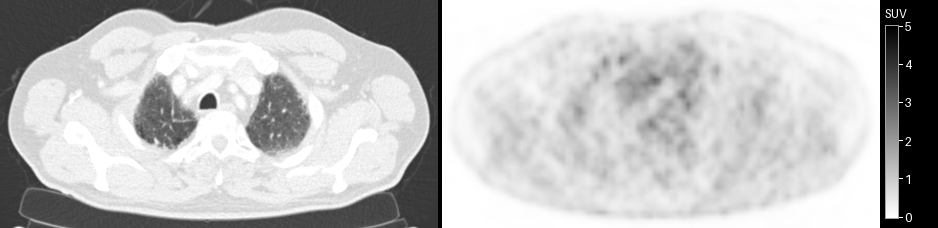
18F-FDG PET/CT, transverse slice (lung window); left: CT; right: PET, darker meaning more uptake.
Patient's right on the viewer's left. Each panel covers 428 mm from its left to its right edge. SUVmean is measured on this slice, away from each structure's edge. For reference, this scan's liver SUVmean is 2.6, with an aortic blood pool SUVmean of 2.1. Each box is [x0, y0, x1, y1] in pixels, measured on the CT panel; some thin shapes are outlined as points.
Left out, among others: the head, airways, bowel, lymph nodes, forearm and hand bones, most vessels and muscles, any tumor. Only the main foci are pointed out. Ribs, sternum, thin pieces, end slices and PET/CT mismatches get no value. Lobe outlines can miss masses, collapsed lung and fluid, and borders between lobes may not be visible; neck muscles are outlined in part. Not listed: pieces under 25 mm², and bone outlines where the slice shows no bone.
The slice passes through the thoracic inlet.
On this slice:
- Left upper lobe: [245, 73, 309, 154]; SUVmean 0.8, well below the liver
- Right upper lobe: [135, 75, 197, 149]; SUVmean 0.8, well below the liver
- Left deep back muscles: [224, 158, 255, 186]; SUVmean 0.8
- Right deep back muscles: [182, 155, 214, 183]; SUVmean 0.8
- Right clavicle: [187, 67, 197, 75]
- Left scapula: outline 361,128 373,129 376,137 357,146 342,172 343,189 333,189 335,177 326,171 322,173 322,167 311,175 292,176 298,169 309,166 322,164 326,165 325,168 331,167 346,153 353,135; SUVmean 0.8
- Right scapula: outline 73,121 83,125 109,155 114,157 119,153 145,171 127,163 119,162 115,166 112,163 105,171 107,189 97,188 97,173 88,149 65,138 65,129; SUVmean 0.8
- Sternum: [187, 40, 247, 66]
- Vertebrae (parts of two levels): [201, 112, 234, 134] and [222, 133, 254, 160] and [185, 140, 214, 160] and [216, 170, 221, 183]
- Right ribs: [156, 49, 178, 74] and [121, 118, 141, 148] and [169, 130, 202, 160]
- Left ribs: [256, 55, 277, 72] and [309, 97, 321, 128] and [238, 127, 258, 156] and [276, 147, 309, 166]